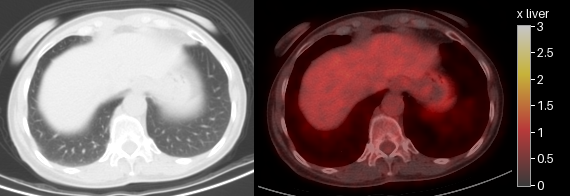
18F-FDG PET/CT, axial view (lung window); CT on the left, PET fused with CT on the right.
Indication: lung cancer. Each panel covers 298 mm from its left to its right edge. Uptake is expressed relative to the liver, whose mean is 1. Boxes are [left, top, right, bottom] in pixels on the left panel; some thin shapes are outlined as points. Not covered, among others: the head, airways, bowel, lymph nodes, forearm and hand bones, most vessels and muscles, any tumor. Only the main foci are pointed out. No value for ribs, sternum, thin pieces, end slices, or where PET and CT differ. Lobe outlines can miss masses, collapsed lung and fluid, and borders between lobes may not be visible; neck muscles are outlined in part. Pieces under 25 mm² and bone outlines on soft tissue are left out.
Lower chest and upper abdomen.
| Structure | Location | Uptake |
|---|---|---|
| liver | [44, 32, 169, 126] | mean uptake on this slice 1.0 times the whole liver's mean |
| left lower lobe | [145, 44, 230, 157] | mean uptake 0.3 times the liver's |
| right lower lobe | outline 45,59 51,59 51,62 43,72 37,103 39,111 54,130 78,131 89,121 100,104 115,96 123,96 108,122 105,152 96,161 82,166 59,165 43,156 31,135 27,124 27,91 38,62 | mean uptake 0.4 times the liver's |
| right middle lobe | outline 72,35 89,36 91,39 72,45 53,58 39,61 52,46 | - |
| stomach | [153, 68, 190, 106] | - |
| aorta | [124, 94, 146, 115] | mean uptake 0.7 times the liver's |
| inferior vena cava | [107, 82, 117, 89] | - |
| left deep back muscles | [136, 158, 179, 174] | mean uptake 0.3 times the liver's |
| right deep back muscles | [85, 162, 127, 179] | mean uptake 0.3 times the liver's |
| vertebra | [111, 116, 151, 164] | mean uptake 0.7 times the liver's |
| right ribs | [38, 44, 51, 56] and [24, 79, 29, 97] and [23, 118, 29, 135] and [99, 145, 112, 161] and [35, 151, 49, 166] and [64, 168, 78, 172] | - |
| left ribs | [193, 35, 204, 43] and [221, 61, 230, 77] and [231, 102, 235, 119] and [209, 138, 224, 155] and [148, 140, 159, 152] and [176, 159, 190, 163] | - |